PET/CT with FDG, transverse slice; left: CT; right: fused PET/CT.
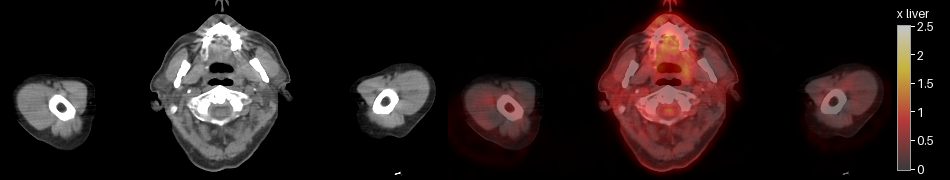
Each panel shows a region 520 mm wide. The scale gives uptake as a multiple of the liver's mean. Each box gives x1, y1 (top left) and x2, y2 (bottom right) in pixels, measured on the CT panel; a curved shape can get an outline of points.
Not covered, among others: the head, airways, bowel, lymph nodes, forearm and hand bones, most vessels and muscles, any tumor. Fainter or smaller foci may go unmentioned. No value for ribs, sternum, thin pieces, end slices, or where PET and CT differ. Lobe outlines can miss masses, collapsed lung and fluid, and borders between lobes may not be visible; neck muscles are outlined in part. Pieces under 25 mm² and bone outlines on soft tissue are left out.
Level of the upper cervical spine.
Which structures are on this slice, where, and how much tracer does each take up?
| Structure | Location | Uptake |
|---|---|---|
| left humerus | x1=373 y1=88 x2=398 y2=113 | mean uptake 0.2 times the liver's |
| right humerus | x1=48 y1=94 x2=74 y2=119 | mean uptake 0.4 times the liver's |
| cervical vertebrae (parts of two levels) | outline 218,86 242,93 250,101 241,98 240,108 235,109 227,94 219,90 212,95 213,101 208,103 204,113 189,106 192,99 and x1=214 y1=92 x2=225 y2=102 and x1=198 y1=116 x2=204 y2=120 and x1=211 y1=120 x2=225 y2=124 | mean uptake 0.5 times the liver's |